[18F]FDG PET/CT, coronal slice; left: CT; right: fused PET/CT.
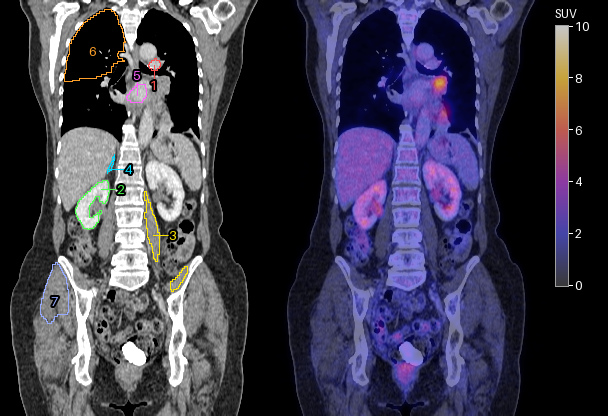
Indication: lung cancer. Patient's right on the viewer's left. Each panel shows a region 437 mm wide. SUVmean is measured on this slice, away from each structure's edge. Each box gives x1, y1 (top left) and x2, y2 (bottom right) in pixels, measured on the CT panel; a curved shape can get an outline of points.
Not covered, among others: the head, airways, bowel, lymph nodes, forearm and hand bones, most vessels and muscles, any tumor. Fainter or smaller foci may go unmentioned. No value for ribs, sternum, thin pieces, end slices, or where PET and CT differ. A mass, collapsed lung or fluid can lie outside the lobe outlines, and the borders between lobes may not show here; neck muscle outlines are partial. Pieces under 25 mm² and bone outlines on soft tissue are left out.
The plane lies in the middle of the trunk.
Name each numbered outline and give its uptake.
1: pulmonary artery, SUVmean 2.4
2: right kidney, SUVmean 3.8
3: left psoas and iliacus, SUVmean 1.0
4: right adrenal gland
5: left atrium
6: right upper lobe, SUVmean 0.6
7: right gluteus medius, SUVmean 0.8
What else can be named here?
Left adrenal gland: x1=148 y1=154 x2=152 y2=158
Left kidney: x1=146 y1=159 x2=183 y2=220; SUVmean 3.5
Liver: x1=58 y1=127 x2=115 y2=211; SUVmean 3.0
Left lower lobe: x1=171 y1=111 x2=198 y2=136
Right lower lobe: x1=61 y1=71 x2=126 y2=140 and x1=116 y1=79 x2=124 y2=93; SUVmean 0.8
Right middle lobe: x1=73 y1=79 x2=96 y2=81 and x1=64 y1=82 x2=70 y2=85
Left upper lobe: x1=136 y1=9 x2=198 y2=121; SUVmean 0.7
Spleen: x1=167 y1=133 x2=201 y2=190 and x1=152 y1=135 x2=171 y2=162; SUVmean 2.3
Stomach: x1=158 y1=139 x2=170 y2=147
Aorta: x1=138 y1=109 x2=152 y2=145 and x1=139 y1=45 x2=156 y2=59; SUVmean 2.3
Left gluteus maximus: x1=210 y1=324 x2=224 y2=348 and x1=199 y1=386 x2=210 y2=408; SUVmean 0.8
Right gluteus maximus: x1=34 y1=313 x2=59 y2=376 and x1=48 y1=384 x2=62 y2=408; SUVmean 0.8
Left gluteus medius: x1=187 y1=262 x2=223 y2=331; SUVmean 0.9
Right psoas: x1=97 y1=195 x2=113 y2=256; SUVmean 0.9
Right iliacus: x1=73 y1=268 x2=89 y2=288; SUVmean 0.9
Left hip bone: outline 198,255 202,259 190,275 181,300 182,323 186,334 181,353 186,363 183,365 179,383 171,385 168,380 171,374 169,345 172,334 172,319 169,314 167,300 171,294 174,294 184,284 189,274 191,262; SUVmean 1.3
Right ilium and ischium: outline 59,255 64,257 70,264 72,278 76,286 91,294 89,310 84,319 86,338 89,341 87,374 90,381 87,385 83,385 76,379 75,364 71,361 78,349 76,340 76,298 67,275 57,261; SUVmean 1.5
Sacrum: x1=110 y1=270 x2=147 y2=289; SUVmean 2.1
Left clavicle: x1=179 y1=0 x2=191 y2=5
Right clavicle: x1=82 y1=0 x2=89 y2=3
Left humerus: x1=212 y1=0 x2=234 y2=21; SUVmean 0.5
Left scapula: x1=190 y1=6 x2=220 y2=35; SUVmean 1.2
Right scapula: outline 59,2 76,2 78,8 75,12 68,14 61,24 53,67 53,91 51,91 49,83 49,49 51,37 55,33 54,7; SUVmean 1.1
Vertebrae (parts of 12 levels): x1=108 y1=0 x2=125 y2=5 and x1=137 y1=0 x2=155 y2=5 and x1=133 y1=7 x2=137 y2=8 and x1=120 y1=9 x2=140 y2=25 and x1=123 y1=24 x2=136 y2=36 and x1=126 y1=37 x2=135 y2=44 and x1=123 y1=126 x2=127 y2=128 and x1=129 y1=127 x2=131 y2=130 and x1=123 y1=129 x2=136 y2=143 and x1=119 y1=146 x2=140 y2=162 and x1=115 y1=167 x2=143 y2=183 and x1=115 y1=187 x2=143 y2=203 and x1=116 y1=208 x2=142 y2=226 and x1=116 y1=229 x2=143 y2=246 and x1=112 y1=249 x2=146 y2=269; SUVmean 2.4
Right ribs: x1=112 y1=6 x2=119 y2=12 and x1=75 y1=22 x2=81 y2=29 and x1=66 y1=39 x2=68 y2=46 and x1=61 y1=58 x2=65 y2=65 and x1=59 y1=73 x2=62 y2=81 and x1=59 y1=88 x2=62 y2=95 and x1=58 y1=101 x2=62 y2=110 and x1=59 y1=116 x2=61 y2=126 and x1=57 y1=142 x2=59 y2=153 and x1=55 y1=169 x2=56 y2=177 and x1=57 y1=197 x2=59 y2=203
Left ribs: x1=158 y1=0 x2=165 y2=8 and x1=141 y1=9 x2=145 y2=16 and x1=183 y1=24 x2=189 y2=31 and x1=193 y1=37 x2=197 y2=46 and x1=196 y1=54 x2=200 y2=63 and x1=198 y1=69 x2=201 y2=78 and x1=199 y1=84 x2=202 y2=93 and x1=198 y1=101 x2=201 y2=110 and x1=197 y1=118 x2=200 y2=128 and x1=201 y1=142 x2=204 y2=155 and x1=203 y1=169 x2=204 y2=177 and x1=201 y1=195 x2=203 y2=201
On PET there is increased uptake at x1=154 y1=169 x2=156 y2=173, x1=168 y1=206 x2=176 y2=209 and x1=173 y1=187 x2=178 y2=192, in or next to the left kidney (highest among them: peak SUV 5.1 in this picture). On PET there is increased uptake at x1=84 y1=219 x2=89 y2=224, x1=96 y1=186 x2=103 y2=192 and x1=97 y1=202 x2=103 y2=213, in or next to the right kidney (brightest of these: peak SUV 5.1 in this picture).
A focus of increased uptake lies in the chest, left of the midline, next to the left upper lobe, at x1=155 y1=77 x2=169 y2=91; peak SUV 7.8 in this picture.